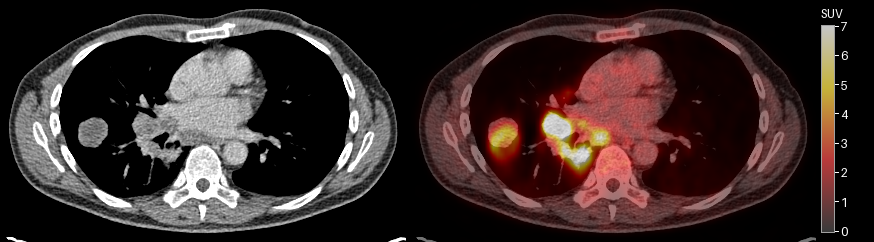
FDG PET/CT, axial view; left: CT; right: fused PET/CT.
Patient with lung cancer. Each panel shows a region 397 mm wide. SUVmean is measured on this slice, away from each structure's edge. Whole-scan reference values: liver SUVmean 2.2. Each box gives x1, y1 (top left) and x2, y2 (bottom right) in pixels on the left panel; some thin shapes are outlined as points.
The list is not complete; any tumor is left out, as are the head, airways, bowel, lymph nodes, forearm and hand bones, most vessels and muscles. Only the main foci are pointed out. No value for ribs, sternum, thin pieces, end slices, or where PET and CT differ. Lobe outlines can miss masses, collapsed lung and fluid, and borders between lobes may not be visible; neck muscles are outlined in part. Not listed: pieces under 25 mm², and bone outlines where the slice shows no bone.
Chest.
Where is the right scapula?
Outline 36,122 40,125 46,137 50,154 63,168 63,171 53,162 45,148 36,141 33,134 33,125.
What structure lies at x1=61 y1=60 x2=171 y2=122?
Right middle lobe, SUVmean 0.4, well below the liver.
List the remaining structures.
Left scapula: x1=348 y1=132 x2=373 y2=171
Junction of the right ventricular outflow tract and the main pulmonary artery: x1=216 y1=49 x2=251 y2=82; SUVmean 1.4, below the liver
Right deep back muscles: x1=152 y1=200 x2=197 y2=221; SUVmean 0.9
Left atrium: x1=180 y1=97 x2=245 y2=133; SUVmean 1.6, below the liver
Right ribs: x1=72 y1=43 x2=98 y2=65 and x1=50 y1=85 x2=60 y2=105 and x1=50 y1=114 x2=60 y2=136 and x1=63 y1=146 x2=75 y2=172 and x1=163 y1=172 x2=185 y2=201 and x1=95 y1=190 x2=132 y2=206
Left deep back muscles: x1=207 y1=200 x2=252 y2=221; SUVmean 0.9
Left ribs: x1=298 y1=34 x2=329 y2=53 and x1=344 y1=74 x2=354 y2=98 and x1=349 y1=111 x2=357 y2=132 and x1=337 y1=143 x2=351 y2=170 and x1=221 y1=176 x2=238 y2=197 and x1=273 y1=188 x2=320 y2=209
Sternum: x1=187 y1=26 x2=227 y2=41
Aorta: x1=186 y1=63 x2=225 y2=95 and x1=223 y1=140 x2=248 y2=164; SUVmean 1.6, below the liver
Left lower lobe: x1=233 y1=122 x2=346 y2=196; SUVmean 0.5, well below the liver
Right atrium: x1=169 y1=63 x2=186 y2=93
Left upper lobe: x1=223 y1=31 x2=348 y2=128; SUVmean 0.3, well below the liver
Right lower lobe: x1=97 y1=152 x2=147 y2=188 and outline 75,117 82,119 75,128 74,150 83,169 70,151 64,128 61,125 and x1=110 y1=120 x2=127 y2=144 and x1=149 y1=178 x2=158 y2=188
Vertebrae (parts of two levels): x1=169 y1=146 x2=235 y2=207 and x1=200 y1=205 x2=205 y2=216; SUVmean 2.3
Right upper lobe: x1=72 y1=37 x2=202 y2=73 and x1=61 y1=114 x2=68 y2=124; SUVmean 0.3, well below the liver
An area of increased uptake lies in the chest, right of the midline, next to the left atrium and the spine, covering x1=131 y1=109 x2=201 y2=174; peak above SUV 7, the top of the scale. There is a focus of increased uptake in the right lung field, in or next to the right lower lobe (peak SUV 5.8 in this picture), at x1=79 y1=124 x2=108 y2=157.